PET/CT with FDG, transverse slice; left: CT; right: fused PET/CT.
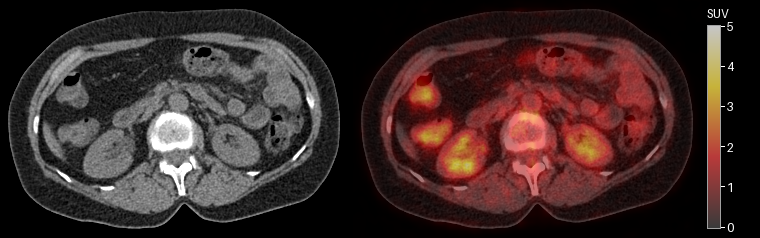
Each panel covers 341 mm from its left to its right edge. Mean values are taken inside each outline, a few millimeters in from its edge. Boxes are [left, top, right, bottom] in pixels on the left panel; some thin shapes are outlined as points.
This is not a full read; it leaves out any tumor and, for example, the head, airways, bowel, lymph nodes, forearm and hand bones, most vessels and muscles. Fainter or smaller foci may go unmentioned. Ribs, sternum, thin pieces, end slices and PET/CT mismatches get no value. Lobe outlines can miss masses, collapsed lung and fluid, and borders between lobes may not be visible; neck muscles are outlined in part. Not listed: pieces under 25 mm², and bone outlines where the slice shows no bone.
Abdomen.
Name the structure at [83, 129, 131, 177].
Right kidney, mean SUV 2.6.
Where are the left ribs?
At [308, 98, 313, 106] and [294, 144, 305, 159] and [248, 172, 259, 174].
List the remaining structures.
Left psoas muscle: [198, 135, 202, 145]
Left kidney: [212, 124, 259, 165]; mean SUV 2.3
Liver: [43, 123, 63, 157]
Pancreas: [134, 97, 154, 111]
Vertebrae (parts of two levels): [157, 112, 190, 126] and [152, 140, 190, 149] and [191, 155, 200, 168] and [160, 161, 165, 171] and [164, 163, 191, 194]
Right paraspinal muscles: [109, 175, 173, 210]; mean SUV 0.9
IVC: [143, 101, 160, 119]
Aorta: [167, 94, 188, 109]; mean SUV 1.4
Right ribs: [34, 117, 39, 131] and [57, 170, 69, 180] and [101, 186, 113, 190]
Left paraspinal muscles: [187, 164, 243, 203]; mean SUV 0.8